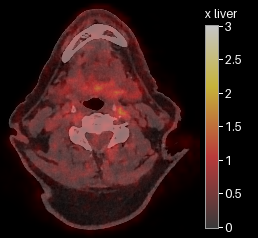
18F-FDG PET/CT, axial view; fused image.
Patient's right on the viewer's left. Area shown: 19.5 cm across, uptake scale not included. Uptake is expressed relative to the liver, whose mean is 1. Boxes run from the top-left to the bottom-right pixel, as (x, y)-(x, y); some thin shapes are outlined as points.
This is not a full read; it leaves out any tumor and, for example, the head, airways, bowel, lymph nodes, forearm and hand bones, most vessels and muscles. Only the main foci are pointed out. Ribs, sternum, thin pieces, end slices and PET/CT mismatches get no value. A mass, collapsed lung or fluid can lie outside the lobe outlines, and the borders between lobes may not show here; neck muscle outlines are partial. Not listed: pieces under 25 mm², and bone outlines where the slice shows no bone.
Level of the middle cervical spine.
| Structure | Location |
|---|---|
| cervical vertebrae (parts of two levels) | (86, 113)-(106, 120) and (68, 115)-(129, 148) |